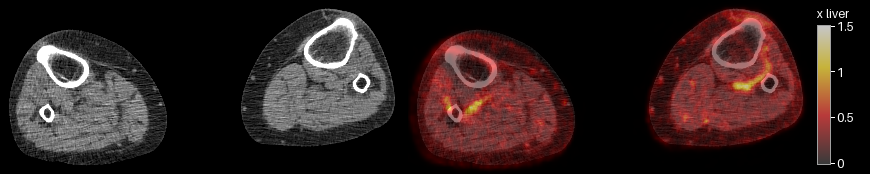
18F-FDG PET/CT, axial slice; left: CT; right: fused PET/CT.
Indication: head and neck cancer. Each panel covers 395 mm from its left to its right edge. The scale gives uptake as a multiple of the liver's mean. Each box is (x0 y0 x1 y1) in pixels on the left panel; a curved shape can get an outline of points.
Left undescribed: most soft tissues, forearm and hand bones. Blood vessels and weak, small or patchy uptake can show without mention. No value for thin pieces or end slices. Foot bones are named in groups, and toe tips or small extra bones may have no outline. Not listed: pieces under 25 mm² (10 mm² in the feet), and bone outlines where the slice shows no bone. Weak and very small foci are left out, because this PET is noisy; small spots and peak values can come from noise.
The slice passes through the lower legs.
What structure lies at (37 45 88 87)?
Right tibia, mean uptake 0.2 times the liver's.
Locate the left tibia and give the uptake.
At (303 18 357 68); mean uptake 0.2 times the liver's.
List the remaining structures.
Right fibula: (39 105 54 121)
Left fibula: (353 73 369 92)